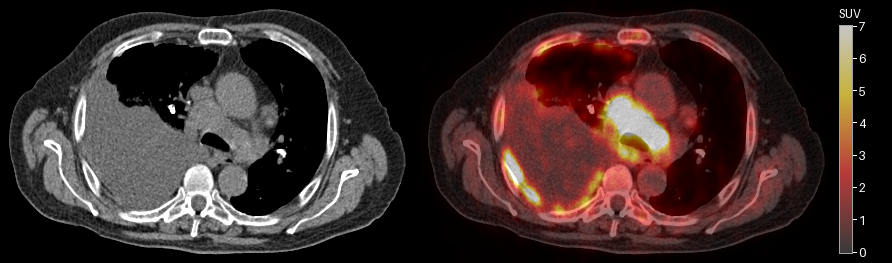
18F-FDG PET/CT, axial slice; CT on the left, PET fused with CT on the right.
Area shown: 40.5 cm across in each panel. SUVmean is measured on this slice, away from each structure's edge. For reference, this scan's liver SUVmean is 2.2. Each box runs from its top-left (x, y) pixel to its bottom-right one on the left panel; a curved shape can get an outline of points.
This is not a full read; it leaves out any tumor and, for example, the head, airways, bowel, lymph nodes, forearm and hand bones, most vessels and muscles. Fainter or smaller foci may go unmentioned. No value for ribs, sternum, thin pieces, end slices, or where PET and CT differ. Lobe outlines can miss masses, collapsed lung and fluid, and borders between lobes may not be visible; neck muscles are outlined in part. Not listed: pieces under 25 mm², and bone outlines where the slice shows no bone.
Chest.
Lower lobe of the left lung (231, 164) to (303, 215): mean SUV 0.7, well below the liver. The upper lobe of the left lung is at (242, 40) to (326, 184), mean SUV 0.4, well below the liver. The aorta is at (216, 74) to (255, 118) and (218, 164) to (247, 196), mean SUV 1.3, below the liver. The left paraspinal muscles are at (201, 219) to (233, 235), mean SUV 0.9. Right paraspinal muscles (162, 216) to (190, 233): mean SUV 0.9. Left scapula: outline (353, 169) (357, 170) (357, 174) (342, 183) (339, 195) (333, 204) (319, 215) (301, 222) (292, 233) (287, 232) (300, 220) (315, 215) (330, 203) (337, 193) (342, 172). Right scapula at outline (46, 140) (52, 140) (59, 145) (63, 176) (72, 189) (91, 204) (96, 214) (67, 186) (60, 174) (58, 155) (44, 144). Sternum at (199, 29) to (231, 44). Vertebrae (parts of two levels): (183, 166) to (211, 189) and outline (189, 192) (208, 192) (211, 203) (222, 210) (231, 223) (222, 223) (208, 214) (200, 215) (206, 206) (206, 198) (202, 194) (190, 196) (188, 203) (193, 214) (185, 212) (173, 220) (163, 220) (185, 201) and (191, 219) to (199, 235). Right ribs at (114, 36) to (147, 55) and (74, 97) to (84, 141) and (84, 162) to (98, 195) and outline (180, 189) (183, 193) (181, 201) (158, 220) (134, 221) (121, 215) (131, 211) (140, 213) (157, 209) (172, 200). Left ribs at (287, 39) to (312, 61) and (327, 105) to (335, 158) and (299, 179) to (318, 206) and outline (215, 191) (239, 213) (269, 216) (277, 220) (269, 224) (241, 223) (214, 200).
Increased uptake in the chest, near the midline, next to the aorta covers (175, 93) to (250, 163) (peak above the display maximum of SUV 7). An area of increased uptake lies in the chest, right of the midline, next to a right rib, covering (83, 148) to (123, 207); peak above the display maximum of SUV 7. Focal uptake in the chest, right of the midline, next to a right rib and the spine, at (148, 170) to (185, 210): SUV up to 5.7 here. Focal uptake in the chest, right of the midline, next to a right rib, at (134, 204) to (146, 212): SUV up to 5.0 here. There is a focus of increased uptake in the chest, right of the midline, next to a right rib (SUV up to 4.2 here), at (118, 47) to (131, 55). A focus of increased uptake lies in the chest, near the midline, at (175, 43) to (191, 49); SUV up to 4.0 here.